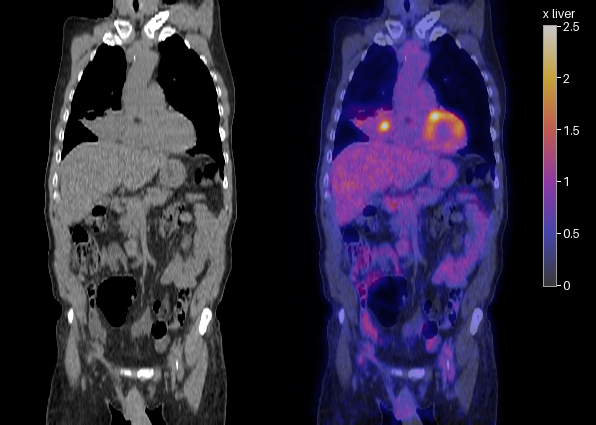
FDG PET/CT, coronal view; left: CT; right: fused PET/CT.
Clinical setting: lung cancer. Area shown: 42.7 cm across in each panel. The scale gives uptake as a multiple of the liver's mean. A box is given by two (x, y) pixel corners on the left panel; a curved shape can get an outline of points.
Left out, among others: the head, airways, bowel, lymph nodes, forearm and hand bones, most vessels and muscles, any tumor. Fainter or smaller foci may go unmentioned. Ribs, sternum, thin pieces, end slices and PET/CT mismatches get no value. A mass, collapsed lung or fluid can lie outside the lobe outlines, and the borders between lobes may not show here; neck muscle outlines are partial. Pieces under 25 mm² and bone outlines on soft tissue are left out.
The plane lies in the front part of the trunk.
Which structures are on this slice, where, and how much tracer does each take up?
The gallbladder is at (95, 194)-(108, 205). Liver (59, 141)-(167, 224): mean uptake on this slice 1.0 times the whole liver's mean. Left lower lobe at outline (203, 150) (221, 150) (223, 159) (222, 171) (218, 159) (213, 158) (210, 152) (203, 152) and (195, 150)-(199, 152). Right lower lobe (62, 119)-(97, 155): mean uptake 0.3 times the liver's. Right middle lobe, (70, 103)-(120, 121), mean uptake 0.7 times the liver's. The left upper lobe is at (158, 34)-(221, 149), mean uptake 0.2 times the liver's. The right upper lobe is at (72, 44)-(125, 105), mean uptake 0.3 times the liver's. Pancreas (119, 187)-(170, 227): mean uptake 0.7 times the liver's. Stomach (159, 159)-(185, 186): mean uptake 0.9 times the liver's. Myocardium (152, 112)-(197, 152): mean uptake 1.9 times the liver's. The right atrium is at (118, 106)-(141, 146), mean uptake 0.8 times the liver's. The left ventricle is at (164, 119)-(192, 149), mean uptake 1.1 times the liver's. Right ventricle (139, 125)-(165, 152): mean uptake 0.9 times the liver's. Aorta, (122, 53)-(158, 121), mean uptake 0.8 times the liver's. Left external iliac or femoral artery: (173, 347)-(182, 377). The left external iliac or femoral vein is at (169, 359)-(175, 374). Portal and splenic vein at (117, 181)-(120, 183). Main pulmonary artery (147, 84)-(165, 111): mean uptake 0.8 times the liver's. Left iliopsoas, (185, 319)-(201, 365), mean uptake 0.3 times the liver's. Left ilium at (200, 309)-(210, 333). The left pubic bone near the pubic tubercle is at (138, 369)-(152, 377). Right ilium: (68, 309)-(72, 321). Right pubic bone near the pubic tubercle at (125, 372)-(130, 374). Left clavicle at (145, 12)-(168, 36). The right clavicle is at (115, 22)-(131, 40), mean uptake 0.5 times the liver's. The right ribs are at (91, 50)-(95, 58) and (78, 72)-(82, 80) and (70, 91)-(73, 99) and (64, 109)-(67, 121) and (59, 131)-(63, 140) and (56, 150)-(60, 161) and (53, 172)-(56, 183). Left ribs at (185, 41)-(188, 46) and (200, 56)-(206, 65) and (211, 72)-(215, 80) and (216, 87)-(220, 96) and (219, 106)-(222, 115) and (219, 128)-(223, 140) and (223, 153)-(227, 161) and (223, 178)-(226, 186).
There is a focus of increased uptake in the chest, right of the midline (peak above 2.5 times the liver's mean, the top of the scale), at (107, 119)-(114, 130).